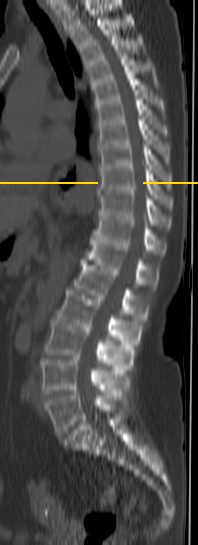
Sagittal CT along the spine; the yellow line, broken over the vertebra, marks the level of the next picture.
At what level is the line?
Level: T9.
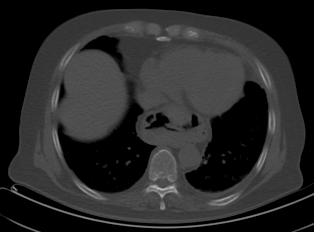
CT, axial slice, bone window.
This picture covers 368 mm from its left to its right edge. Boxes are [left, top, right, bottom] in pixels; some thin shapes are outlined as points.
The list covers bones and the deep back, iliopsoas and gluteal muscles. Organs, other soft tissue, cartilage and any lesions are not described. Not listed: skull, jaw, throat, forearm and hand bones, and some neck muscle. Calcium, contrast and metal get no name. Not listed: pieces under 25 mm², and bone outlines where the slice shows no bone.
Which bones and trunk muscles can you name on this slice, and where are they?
The part of T8 is at [160, 201, 164, 209]. T9 vertebra: [149, 150, 175, 181] and [143, 185, 179, 196]. The left 6th rib is at [258, 64, 270, 89]. Left 7th rib: [268, 112, 274, 134]. Left 8th rib: [256, 149, 266, 172]. Left 9th rib: [207, 194, 238, 205]. Right 6th rib: [59, 46, 76, 70]. Right 7th rib at [52, 89, 57, 110]. Right 8th rib at [52, 131, 61, 160]. Right 9th rib: [76, 182, 107, 200]. The sternum is at [157, 35, 168, 40]. Left deep back muscles at [166, 196, 197, 210]. Right deep back muscles at [127, 194, 157, 208].